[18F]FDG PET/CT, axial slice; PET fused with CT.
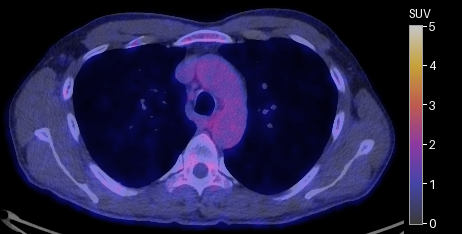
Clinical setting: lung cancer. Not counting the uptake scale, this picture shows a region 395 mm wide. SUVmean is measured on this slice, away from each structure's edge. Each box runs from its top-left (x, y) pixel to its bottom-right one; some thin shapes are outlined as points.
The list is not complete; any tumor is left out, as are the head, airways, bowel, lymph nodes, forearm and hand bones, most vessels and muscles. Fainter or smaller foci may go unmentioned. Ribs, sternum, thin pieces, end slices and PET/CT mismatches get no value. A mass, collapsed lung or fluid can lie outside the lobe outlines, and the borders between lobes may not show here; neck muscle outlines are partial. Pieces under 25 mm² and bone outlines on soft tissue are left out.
The slice passes through the chest.
Left lower lobe (225, 146) to (308, 193): SUVmean 0.4. The right lower lobe is at outline (186, 141) (173, 165) (156, 179) (136, 187) (123, 184) (124, 180) (144, 171). The left upper lobe is at (221, 40) to (336, 168), SUVmean 0.3. Right upper lobe (74, 44) to (194, 182): SUVmean 0.4. The aorta is at (197, 55) to (247, 147), SUVmean 1.5. Left deep back muscles (204, 187) to (239, 209): SUVmean 0.8. Right deep back muscles, (158, 186) to (195, 208), SUVmean 0.9. Left scapula: outline (364, 140) (372, 141) (371, 148) (355, 157) (339, 179) (310, 197) (305, 196) (311, 190) (324, 187) (334, 181). Right scapula: outline (42, 128) (48, 129) (62, 165) (77, 182) (87, 186) (96, 196) (96, 202) (59, 165) (49, 143) (35, 134) (36, 130). Sternum: (175, 30) to (231, 45). Vertebrae (parts of two levels) (187, 134) to (215, 154) and (165, 152) to (232, 192): SUVmean 1.5. Right ribs: (125, 37) to (143, 47) and (83, 46) to (105, 60) and (63, 80) to (72, 100) and (68, 115) to (79, 141) and (162, 156) to (182, 178) and outline (92, 166) (116, 183) (138, 192) (122, 195) (113, 191) (96, 175). Left ribs at (294, 37) to (314, 50) and (331, 70) to (343, 92) and (331, 115) to (342, 140) and (219, 158) to (230, 176) and (274, 169) to (315, 200).